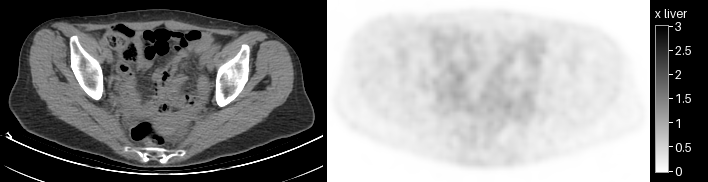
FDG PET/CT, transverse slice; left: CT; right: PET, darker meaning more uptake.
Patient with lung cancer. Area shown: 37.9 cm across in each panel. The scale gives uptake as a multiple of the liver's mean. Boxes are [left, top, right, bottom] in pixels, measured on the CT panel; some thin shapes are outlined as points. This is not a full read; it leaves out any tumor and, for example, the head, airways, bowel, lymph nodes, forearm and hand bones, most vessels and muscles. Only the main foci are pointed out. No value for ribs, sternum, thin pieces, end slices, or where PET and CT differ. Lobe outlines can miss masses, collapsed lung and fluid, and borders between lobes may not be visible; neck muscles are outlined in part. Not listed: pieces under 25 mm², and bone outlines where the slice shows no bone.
Pelvic level.
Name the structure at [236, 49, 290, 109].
Left gluteus medius, mean uptake 0.3 times the liver's.
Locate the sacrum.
At [125, 147, 184, 162].
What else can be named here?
Right iliopsoas: outline 65,27 76,29 97,41 105,50 104,58 101,61 94,59 75,36 65,33; mean uptake 0.4 times the liver's
Left iliopsoas: outline 247,33 255,33 257,40 251,44 243,44 223,63 214,63 214,56 219,50; mean uptake 0.3 times the liver's
Left gluteus minimus: outline 259,48 265,48 267,51 265,72 246,95 238,98 253,72; mean uptake 0.2 times the liver's
Right ilium: [70, 36, 102, 99]; mean uptake 0.5 times the liver's
Left external iliac or femoral artery: [207, 45, 219, 60]
Right gluteus maximus: outline 39,89 65,98 113,133 122,150 115,150 58,117 43,101; mean uptake 0.3 times the liver's
Left gluteus maximus: outline 279,100 279,104 260,121 212,146 194,151 194,144 202,136 217,129 241,111 258,103; mean uptake 0.2 times the liver's
Left iliac or femoral vein: [207, 59, 212, 71]
Right gluteus medius: [31, 40, 68, 94] and [76, 98, 90, 110]; mean uptake 0.3 times the liver's
Left ilium: [216, 45, 249, 106]; mean uptake 0.3 times the liver's
Right iliac artery: [102, 39, 107, 45]
Right iliac vein: [106, 50, 112, 63]
Right gluteus minimus: outline 54,38 62,42 66,64 80,89 67,82 55,65 52,56; mean uptake 0.3 times the liver's